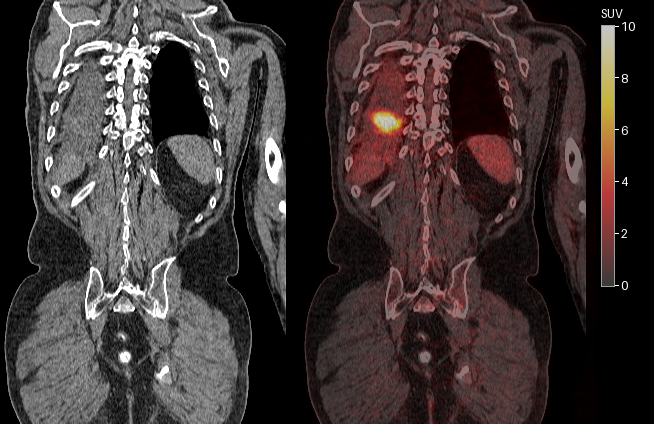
PET/CT with FDG, coronal reformat; CT on the left, PET fused with CT on the right.
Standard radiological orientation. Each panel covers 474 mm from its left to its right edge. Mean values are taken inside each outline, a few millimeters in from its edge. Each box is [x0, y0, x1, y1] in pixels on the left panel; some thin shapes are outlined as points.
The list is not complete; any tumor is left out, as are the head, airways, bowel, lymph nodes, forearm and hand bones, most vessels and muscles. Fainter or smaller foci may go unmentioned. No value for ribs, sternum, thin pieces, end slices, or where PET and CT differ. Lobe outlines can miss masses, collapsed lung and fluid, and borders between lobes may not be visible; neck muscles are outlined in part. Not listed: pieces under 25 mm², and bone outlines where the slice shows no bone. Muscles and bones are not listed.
The plane lies in the back part of the trunk.
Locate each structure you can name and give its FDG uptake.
Liver [53, 152, 84, 183]: SUVmean 1.9. Left lower lobe [149, 41, 209, 145]: SUVmean 0.5. Spleen [167, 135, 214, 183]: SUVmean 2.1.
An area of increased uptake lies in the chest, right of the midline, covering [68, 109, 104, 134]; peak above SUV 10, the top of the scale.